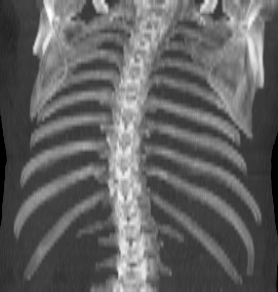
Thick-slab coronal CT projection of the posterior ribs.
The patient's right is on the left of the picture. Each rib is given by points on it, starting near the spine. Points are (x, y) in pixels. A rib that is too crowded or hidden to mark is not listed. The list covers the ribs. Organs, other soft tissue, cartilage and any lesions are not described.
Right rib 1: (125, 5)
Left rib 1: (204, 14)
Right rib 3: (103, 25)
Left rib 3: (180, 29)
Right rib 4: (118, 40)
Left rib 4: (174, 45)
Right rib 5: (112, 55) (90, 57)
Left rib 5: (168, 62) (187, 66)
Right rib 6: (106, 74) (85, 76) (62, 85)
Left rib 6: (164, 78) (183, 85) (203, 94)
Right rib 7: (102, 95) (81, 96) (59, 104)
Left rib 7: (159, 103) (179, 110) (199, 116)
Right rib 8: (99, 118) (78, 120) (56, 126)
Left rib 8: (156, 126) (176, 133) (196, 141)
Right rib 9: (96, 145) (75, 147) (54, 154)
Left rib 9: (154, 147) (175, 156) (196, 166)
Right rib 10: (96, 170) (76, 177) (56, 187)
Left rib 10: (155, 172) (177, 183) (199, 194)
Right rib 11: (99, 195) (80, 208) (62, 224)
Left rib 11: (158, 200) (182, 219) (205, 239)
Right rib 12: (103, 222) (84, 231)
Left rib 12: (162, 229) (183, 236)